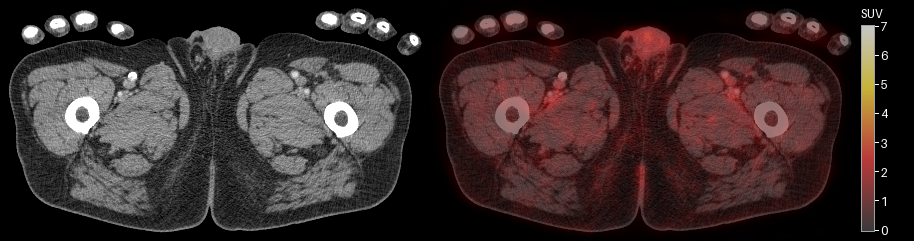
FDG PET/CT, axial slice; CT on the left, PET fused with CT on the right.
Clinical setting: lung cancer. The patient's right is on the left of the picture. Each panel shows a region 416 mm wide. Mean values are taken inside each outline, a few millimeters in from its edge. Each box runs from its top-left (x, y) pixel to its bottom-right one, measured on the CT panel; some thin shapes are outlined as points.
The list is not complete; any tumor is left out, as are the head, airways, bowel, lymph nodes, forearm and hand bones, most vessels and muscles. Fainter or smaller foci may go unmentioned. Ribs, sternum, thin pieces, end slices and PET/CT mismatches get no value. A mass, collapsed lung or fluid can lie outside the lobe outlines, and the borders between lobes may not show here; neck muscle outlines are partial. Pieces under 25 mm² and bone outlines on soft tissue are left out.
Upper thighs.
[{"structure": "left gluteus maximus", "location": "(281, 154) to (351, 202)", "uptake": "SUVmean 0.7"}, {"structure": "right gluteus maximus", "location": "(75, 160) to (143, 209)", "uptake": "SUVmean 0.6"}, {"structure": "left femur", "location": "(324, 101) to (358, 136)", "uptake": "SUVmean 0.9"}, {"structure": "right femur", "location": "(65, 96) to (99, 133)", "uptake": "SUVmean 0.9"}]